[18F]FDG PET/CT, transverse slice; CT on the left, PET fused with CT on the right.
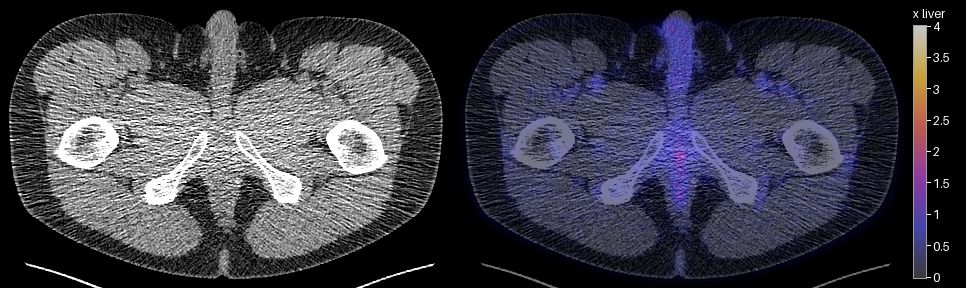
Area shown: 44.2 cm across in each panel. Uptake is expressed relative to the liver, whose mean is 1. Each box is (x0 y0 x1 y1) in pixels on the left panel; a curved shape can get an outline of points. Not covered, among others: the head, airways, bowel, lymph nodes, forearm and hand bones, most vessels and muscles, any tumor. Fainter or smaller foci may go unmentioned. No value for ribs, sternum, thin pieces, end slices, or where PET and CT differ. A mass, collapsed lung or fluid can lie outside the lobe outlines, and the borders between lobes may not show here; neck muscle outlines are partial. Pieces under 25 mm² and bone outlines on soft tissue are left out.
The slice passes through the pelvis.
Left gluteus maximus (249 178 388 256): mean uptake 0.2 times the liver's. The right gluteus maximus is at (54 171 199 253), mean uptake 0.2 times the liver's. The left iliopsoas is at (323 98 339 116). Left inferior pubic (ischiopubic) ramus and ischium outline 235,129 248,137 272,168 296,175 301,180 296,202 280,204 277,201 268,180 237,147 232,133: mean uptake 0.4 times the liver's. The right inferior pubic (ischiopubic) ramus and ischium are at outline 203,131 208,134 207,145 179,178 173,199 164,204 149,204 145,198 146,183 173,171, mean uptake 0.5 times the liver's. Left femur, (326 119 386 173), mean uptake 0.2 times the liver's. Right femur (56 116 118 168): mean uptake 0.2 times the liver's.